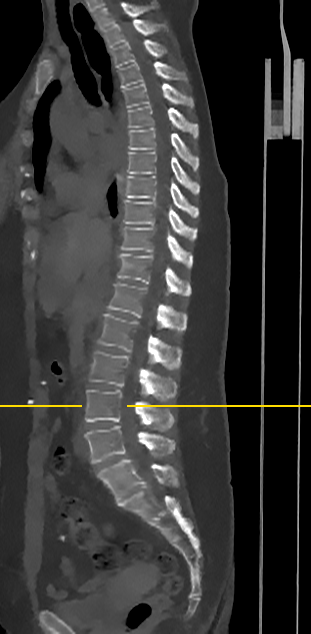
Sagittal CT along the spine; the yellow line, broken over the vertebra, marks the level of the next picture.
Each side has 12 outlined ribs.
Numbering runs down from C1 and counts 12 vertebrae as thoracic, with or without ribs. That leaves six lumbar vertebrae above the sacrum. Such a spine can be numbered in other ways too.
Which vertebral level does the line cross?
The line runs through the body of L4.
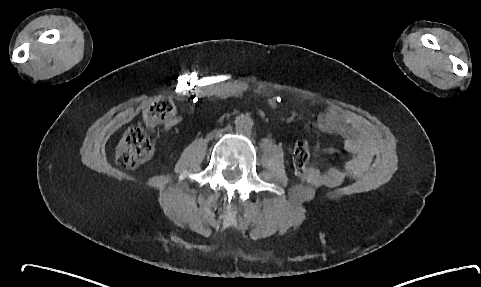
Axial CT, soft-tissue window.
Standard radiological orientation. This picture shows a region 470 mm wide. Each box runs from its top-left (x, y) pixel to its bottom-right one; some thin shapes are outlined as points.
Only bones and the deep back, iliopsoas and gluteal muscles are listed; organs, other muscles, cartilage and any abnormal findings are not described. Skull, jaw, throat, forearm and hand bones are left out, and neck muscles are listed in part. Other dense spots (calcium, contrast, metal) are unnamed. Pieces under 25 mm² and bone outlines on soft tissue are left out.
The L4 vertebra is at outline (225, 135) (248, 139) (254, 149) (257, 177) (282, 189) (282, 194) (268, 189) (249, 189) (246, 194) (241, 184) (231, 195) (228, 206) (228, 193) (219, 181) (212, 188) (208, 181) (202, 183) (198, 180) (197, 176) (209, 166) (215, 144). The left paraspinal muscles are at (236, 194) to (301, 236). Right paraspinal muscles at (162, 184) to (224, 233). Left psoas muscle at (260, 139) to (286, 183). The right psoas muscle is at (177, 139) to (207, 170).